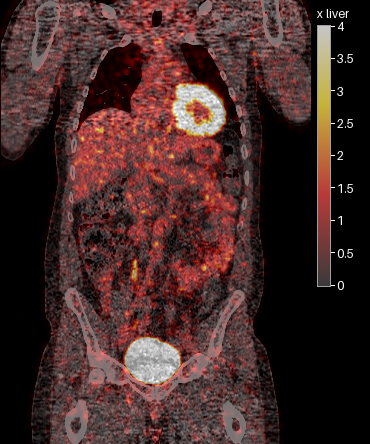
[18F]FDG PET/CT, coronal slice; fused image.
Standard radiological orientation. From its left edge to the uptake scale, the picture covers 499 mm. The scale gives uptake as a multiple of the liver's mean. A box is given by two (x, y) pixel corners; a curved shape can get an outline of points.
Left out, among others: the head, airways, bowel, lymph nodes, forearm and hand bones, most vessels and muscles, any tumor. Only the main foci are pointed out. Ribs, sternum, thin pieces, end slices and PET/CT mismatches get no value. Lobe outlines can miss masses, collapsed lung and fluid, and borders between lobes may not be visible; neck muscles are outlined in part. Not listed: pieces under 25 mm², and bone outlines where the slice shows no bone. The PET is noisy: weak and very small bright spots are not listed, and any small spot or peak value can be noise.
The plane lies in the middle of the trunk.
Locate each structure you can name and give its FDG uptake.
The urinary bladder is at (135, 363)-(173, 381), peak above 4 times the liver's mean, the top of the scale. Liver (74, 108)-(202, 201): here 1.0 times the whole liver's mean. The right lower lobe is at (79, 117)-(85, 124). Right middle lobe, (80, 82)-(137, 116), mean uptake 0.3 times the liver's. The left upper lobe is at outline (183, 44) (201, 45) (205, 48) (218, 70) (221, 80) (228, 89) (237, 119) (233, 118) (224, 109) (216, 95) (194, 75) (182, 52) and (233, 123)-(240, 137), mean uptake 0.4 times the liver's. The right upper lobe is at (91, 44)-(140, 83), mean uptake 0.3 times the liver's. Pancreas, (122, 179)-(151, 217) and (161, 166)-(187, 184), mean uptake 0.8 times the liver's. Stomach (191, 139)-(219, 165): mean uptake 0.9 times the liver's. Left thyroid lobe at (163, 1)-(171, 18). The right thyroid lobe is at (146, 3)-(152, 14). The myocardium is at outline (188, 82) (204, 85) (215, 95) (222, 108) (221, 122) (217, 129) (209, 134) (193, 134) (189, 131) (183, 131) (172, 119) (169, 104) (177, 108) (182, 119) (196, 129) (207, 129) (216, 121) (218, 116) (216, 107) (203, 90) (198, 87) (191, 87) (184, 93) (178, 93) (176, 90) (177, 85) (187, 84), above 4 times the liver's mean, the top of the scale. The right atrium is at (130, 81)-(161, 124), mean uptake 1.0 times the liver's. Left ventricle, (169, 88)-(217, 128), mean uptake 3.2 times the liver's. Right ventricle (155, 103)-(180, 131): mean uptake 0.8 times the liver's. The aorta is at (146, 48)-(168, 94) and (151, 224)-(162, 255), mean uptake 1.0 times the liver's. Left common iliac artery: (157, 258)-(163, 270). Left iliac artery: (185, 328)-(191, 337). Right iliac artery, outline (151, 258) (156, 259) (153, 272) (145, 291) (135, 302) (129, 318) (131, 303) (141, 288) (141, 283), mean uptake 0.8 times the liver's. Left external iliac vein at (182, 336)-(190, 351). The right external iliac vein is at (118, 328)-(126, 351), mean uptake 1.0 times the liver's. Inferior vena cava: (142, 245)-(144, 248). The portal and splenic vein is at (127, 158)-(146, 179). The pulmonary artery is at (165, 62)-(180, 80), mean uptake 1.0 times the liver's. Left gluteus medius, (230, 308)-(252, 362), mean uptake 0.3 times the liver's. Right gluteus medius (52, 312)-(71, 379): mean uptake 0.4 times the liver's. The left gluteus minimus is at (223, 315)-(236, 365), mean uptake 0.3 times the liver's. The right gluteus minimus is at (70, 312)-(82, 362), mean uptake 0.3 times the liver's. The left iliopsoas is at outline (227, 296) (229, 296) (227, 304) (213, 327) (205, 348) (201, 351) (192, 351) (191, 341) (197, 325) (209, 317) and (213, 372)-(229, 398), mean uptake 0.3 times the liver's. The right iliopsoas is at (82, 286)-(130, 355), mean uptake 0.3 times the liver's. Left ilium, acetabulum and pubic bone outline (195, 353) (203, 353) (207, 358) (199, 376) (187, 381) (179, 381) (164, 398) (155, 399) (155, 385) (162, 384) (172, 377) (180, 366): mean uptake 0.6 times the liver's. Left ilium outline (235, 290) (240, 290) (243, 293) (243, 299) (227, 319) (221, 338) (220, 351) (215, 357) (210, 357) (207, 352) (210, 338) (216, 324) (224, 313) (230, 296): mean uptake 0.5 times the liver's. Right ilium, acetabulum and pubic bone, outline (71, 287) (78, 293) (85, 317) (100, 351) (125, 366) (128, 374) (135, 380) (145, 385) (150, 385) (153, 388) (153, 399) (149, 401) (143, 398) (128, 383) (117, 384) (108, 381) (106, 375) (99, 368) (90, 364) (79, 319) (65, 302) (65, 292), mean uptake 0.5 times the liver's. The left clavicle is at (199, 0)-(210, 15), mean uptake 0.3 times the liver's. The right clavicle is at (102, 6)-(114, 20), mean uptake 0.4 times the liver's. The left femur is at (223, 402)-(245, 443), mean uptake 0.2 times the liver's. The right femur is at (65, 400)-(87, 443) and (89, 368)-(104, 383), mean uptake 0.2 times the liver's. The left humerus is at (261, 0)-(282, 46), mean uptake 0.2 times the liver's. The right humerus is at (31, 0)-(59, 71), mean uptake 0.2 times the liver's. Right scapula at (74, 10)-(78, 15). Right ribs at (119, 35)-(129, 46) and (101, 50)-(107, 59) and (91, 70)-(95, 78) and (82, 86)-(87, 96) and (77, 103)-(82, 112) and (73, 119)-(78, 129) and (71, 139)-(76, 151) and (69, 166)-(74, 179) and (69, 192)-(72, 203) and (68, 212)-(72, 220). Left ribs at (185, 34)-(196, 44) and (208, 48)-(213, 58) and (220, 72)-(225, 80) and (228, 88)-(234, 97) and (235, 106)-(241, 116) and (240, 123)-(243, 134) and (241, 145)-(246, 157) and (244, 171)-(248, 184) and (242, 198)-(246, 209) and (237, 221)-(242, 228).
Increased uptake in or close to the urinary bladder lies at (124, 337)-(180, 384); peak above 4 times the liver's mean, the top of the scale. The bladder's area of uptake on PET is larger than its outline on the CT.
There is increased uptake outside the named organs at (132, 261)-(135, 280) (peak uptake 3.8 times the liver's mean).